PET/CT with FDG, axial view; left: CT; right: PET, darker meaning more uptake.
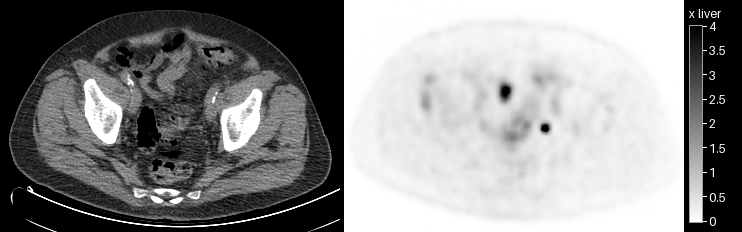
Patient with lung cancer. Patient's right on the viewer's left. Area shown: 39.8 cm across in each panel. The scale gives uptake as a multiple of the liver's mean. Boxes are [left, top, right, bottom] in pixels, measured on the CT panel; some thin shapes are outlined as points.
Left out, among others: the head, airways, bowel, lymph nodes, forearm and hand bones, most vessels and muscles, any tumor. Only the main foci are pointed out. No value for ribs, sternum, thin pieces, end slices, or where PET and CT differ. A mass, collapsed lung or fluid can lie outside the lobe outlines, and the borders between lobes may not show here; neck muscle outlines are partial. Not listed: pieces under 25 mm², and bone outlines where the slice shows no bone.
Pelvis.
The left iliac artery is at [205, 85, 218, 102]. Right iliac artery at [120, 73, 132, 86]. The left external iliac vein is at [205, 101, 215, 120]. Right iliac vein: [130, 87, 140, 113]. The left gluteus maximus is at [203, 156, 302, 201], about 0.2 x liver. Right gluteus maximus, outline 39,138 77,153 113,174 130,191 132,199 122,200 54,168 40,155, about 0.3 x liver. Left gluteus medius [244, 97, 302, 163]: about 0.3 x liver. The right gluteus medius is at [37, 83, 70, 144], about 0.3 x liver. The left gluteus minimus is at outline 273,94 282,98 275,128 262,144 250,149, about 0.3 x liver. Right gluteus minimus [63, 80, 94, 138]: about 0.4 x liver. The left iliopsoas muscle is at [217, 74, 271, 108], about 0.2 x liver. Right iliopsoas muscle [78, 65, 126, 105]: about 0.4 x liver. The left iliac bone and acetabulum are at [221, 89, 261, 150], about 0.4 x liver. Right iliac bone, [84, 79, 121, 143], about 0.6 x liver. The sacrum is at [134, 188, 181, 203] and [187, 191, 199, 198].
There is increased uptake outside the named organs at [196, 123, 205, 132] (peak above the display maximum of 4 x liver). Uptake is also increased at [155, 83, 167, 100] (peak above the display maximum of 4 x liver).